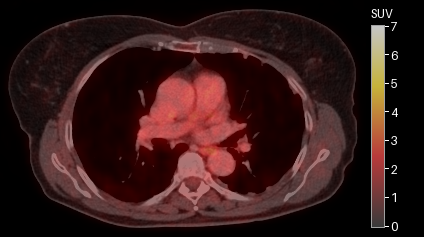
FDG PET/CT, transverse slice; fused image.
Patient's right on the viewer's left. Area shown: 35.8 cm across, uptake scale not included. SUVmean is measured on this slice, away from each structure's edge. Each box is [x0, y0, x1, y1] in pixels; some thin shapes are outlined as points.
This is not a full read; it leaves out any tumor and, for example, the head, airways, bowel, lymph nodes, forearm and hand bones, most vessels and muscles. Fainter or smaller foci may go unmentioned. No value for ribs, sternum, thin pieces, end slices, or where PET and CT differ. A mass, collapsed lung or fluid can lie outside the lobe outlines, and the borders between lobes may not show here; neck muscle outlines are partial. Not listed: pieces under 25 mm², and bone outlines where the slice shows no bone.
Thoracic level.
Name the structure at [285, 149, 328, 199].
Left scapula.
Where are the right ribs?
At [77, 54, 107, 90] and [65, 122, 72, 149] and [77, 167, 101, 198] and [143, 175, 178, 205].
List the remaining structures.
Vertebrae (parts of two levels): [178, 153, 206, 178] and [198, 182, 207, 190] and [179, 184, 187, 190] and [179, 188, 207, 203]
Left lower lobe: [221, 137, 300, 193]; SUVmean 0.6
Pulmonary artery: [194, 73, 224, 116] and [141, 119, 192, 138] and [242, 142, 250, 150]; SUVmean 2.3
Left ribs: [288, 79, 306, 98] and [305, 113, 312, 130] and [291, 147, 304, 176] and [206, 174, 244, 199]
Right upper lobe: [77, 48, 190, 120]; SUVmean 0.4
Right deep back muscles: [162, 196, 190, 212]; SUVmean 0.9
Sternum: [169, 41, 202, 51]
Right lower lobe: [73, 119, 175, 201]; SUVmean 0.6
Left upper lobe: [196, 53, 304, 143]; SUVmean 0.5
Left deep back muscles: [199, 194, 229, 210]; SUVmean 0.9
Right scapula: [51, 154, 89, 195]
Aorta: [158, 77, 193, 112] and [208, 150, 235, 176]; SUVmean 2.1
Right middle lobe: [74, 96, 138, 136]